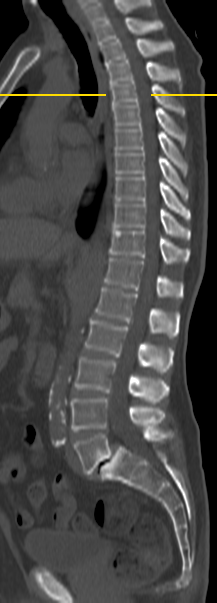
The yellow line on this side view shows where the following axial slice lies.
The line crosses the T5 vertebral body.
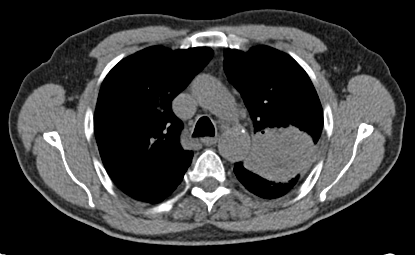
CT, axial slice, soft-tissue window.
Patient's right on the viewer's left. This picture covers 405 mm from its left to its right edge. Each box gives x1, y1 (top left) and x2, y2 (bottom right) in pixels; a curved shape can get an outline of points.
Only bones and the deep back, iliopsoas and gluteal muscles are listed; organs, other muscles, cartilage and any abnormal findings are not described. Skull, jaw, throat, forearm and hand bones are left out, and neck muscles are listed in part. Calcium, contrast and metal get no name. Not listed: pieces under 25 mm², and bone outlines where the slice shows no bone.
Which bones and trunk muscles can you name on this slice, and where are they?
[{"structure": "T5", "location": "x1=191 y1=151 x2=224 y2=181 and x1=191 y1=187 x2=230 y2=209"}, {"structure": "left rib 3", "location": "x1=290 y1=53 x2=315 y2=81"}, {"structure": "left rib 4", "location": "x1=324 y1=107 x2=332 y2=137"}, {"structure": "left rib 5", "location": "x1=293 y1=164 x2=321 y2=201"}, {"structure": "right rib 3", "location": "x1=99 y1=54 x2=122 y2=81"}, {"structure": "right rib 4", "location": "x1=85 y1=110 x2=92 y2=141"}, {"structure": "right rib 5", "location": "x1=94 y1=161 x2=113 y2=194"}, {"structure": "right rib 6", "location": "x1=152 y1=174 x2=190 y2=212"}, {"structure": "sternum", "location": "x1=189 y1=30 x2=228 y2=45"}, {"structure": "left scapula", "location": "outline 363,123 370,125 372,131 358,142 350,164 326,191 322,199 321,192 336,179 349,162 359,126"}, {"structure": "right scapula", "location": "outline 48,132 57,133 66,164 73,176 89,191 92,205 86,191 68,173 59,149 44,138 44,134"}, {"structure": "left paraspinal muscles", "location": "x1=214 y1=196 x2=249 y2=220"}, {"structure": "right paraspinal muscles", "location": "x1=174 y1=199 x2=206 y2=221"}]